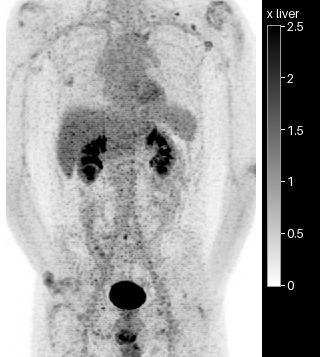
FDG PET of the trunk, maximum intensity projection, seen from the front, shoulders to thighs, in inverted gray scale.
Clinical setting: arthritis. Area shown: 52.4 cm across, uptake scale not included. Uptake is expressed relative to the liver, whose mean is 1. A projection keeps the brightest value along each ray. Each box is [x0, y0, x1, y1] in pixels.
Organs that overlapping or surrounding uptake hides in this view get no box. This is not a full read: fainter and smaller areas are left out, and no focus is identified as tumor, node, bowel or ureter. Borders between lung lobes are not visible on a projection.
Organs that stand out:
Heart: [98, 66, 169, 122]; peak uptake 2.1 times the liver's mean
Spleen: [141, 100, 198, 147]; projected value about 1.1 x the liver's mean
Liver: [54, 105, 163, 184]; projected value about 1.3 x the liver's mean
Left kidney: [141, 124, 177, 180]; peak above 2.5 times the liver's mean, the top of the scale
Right kidney: [73, 131, 110, 188]; peak above 2.5 times the liver's mean, the top of the scale
Urinary bladder: [108, 280, 147, 311]; peak above 2.5 times the liver's mean, the top of the scale
Focal uptake in the region below the hip bones, near the midline, at [118, 329, 136, 343]: peak above 2.5 times the liver's mean, the top of the scale.